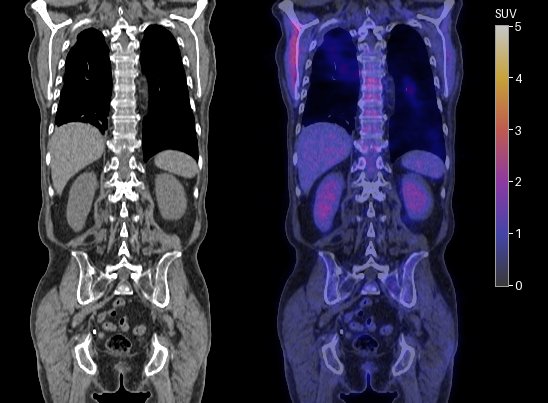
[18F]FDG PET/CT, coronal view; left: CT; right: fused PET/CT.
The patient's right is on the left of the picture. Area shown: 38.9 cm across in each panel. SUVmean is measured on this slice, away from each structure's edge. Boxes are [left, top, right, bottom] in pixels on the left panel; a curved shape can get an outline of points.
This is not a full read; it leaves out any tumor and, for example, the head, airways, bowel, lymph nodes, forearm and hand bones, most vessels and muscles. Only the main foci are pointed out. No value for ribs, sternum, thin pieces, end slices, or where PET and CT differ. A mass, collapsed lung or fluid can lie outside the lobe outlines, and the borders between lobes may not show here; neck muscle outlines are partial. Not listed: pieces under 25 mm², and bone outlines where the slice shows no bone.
The plane lies in the back part of the trunk.
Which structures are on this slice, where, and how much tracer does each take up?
| Structure | Location | Uptake |
|---|---|---|
| left kidney | [156, 172, 185, 218] | SUVmean about 1.3 |
| right kidney | [67, 172, 97, 230] | SUVmean about 1.5 |
| liver | [50, 124, 103, 192] | SUVmean about 1.1 |
| left lower lobe | [140, 32, 196, 160] | SUVmean about 0.4 |
| right lower lobe | [55, 52, 110, 132] | SUVmean about 0.3 |
| left upper lobe | [145, 26, 171, 36] | - |
| right upper lobe | [68, 30, 110, 74] | SUVmean about 0.8 |
| spleen | [154, 150, 197, 177] | SUVmean about 1.1 |
| aorta | [141, 79, 147, 96] | - |
| left deep back muscles | [129, 197, 152, 254] and [123, 2, 140, 23] | SUVmean about 0.5 |
| right deep back muscles | [95, 202, 119, 265] and [99, 4, 117, 25] | SUVmean about 0.4 |
| left gluteus maximus | [172, 296, 206, 400] | SUVmean about 0.5 |
| right gluteus maximus | [36, 287, 69, 398] | SUVmean about 0.5 |
| left gluteus medius | [169, 262, 186, 316] | SUVmean about 0.6 |
| right gluteus medius | [60, 259, 78, 308] | SUVmean about 0.5 |
| left ilium | [153, 251, 180, 306] | SUVmean about 0.9 |
| left ischium | [145, 336, 167, 376] | SUVmean about 0.7 |
| right ilium | [72, 251, 92, 305] | SUVmean about 0.9 |
| right ischium | [74, 336, 94, 374] | SUVmean about 0.6 |
| sacrum | [131, 270, 155, 301] and [92, 272, 116, 299] and [114, 283, 132, 293] | SUVmean about 0.9 |
| left scapula | outline 198,0 205,0 205,5 192,22 191,27 197,41 197,74 200,95 197,95 195,37 185,21 171,16 175,15 176,17 189,19 197,8 | SUVmean about 0.7 |
| right scapula | outline 37,0 44,2 50,21 54,24 69,21 69,23 57,28 50,43 50,91 52,92 50,98 48,98 48,56 51,30 32,6 33,2 | SUVmean about 0.8 |
| vertebrae (parts of 16 levels) | [119, 7, 122, 16] and [113, 19, 127, 29] and [126, 26, 136, 38] and [111, 28, 120, 40] and [114, 43, 134, 57] and [114, 60, 135, 72] and [114, 75, 134, 87] and [112, 88, 135, 102] and [111, 103, 136, 117] and [113, 120, 136, 136] and [111, 137, 136, 153] and [129, 156, 136, 168] and [111, 157, 117, 168] and [104, 171, 143, 201] and [134, 191, 138, 200] and [109, 195, 112, 200] and [120, 202, 126, 216] and [109, 216, 112, 220] and [136, 216, 138, 220] and [121, 223, 126, 235] and [119, 242, 128, 256] and outline 123,257 129,264 138,266 138,271 133,271 125,265 119,265 116,269 109,271 107,266 115,266 121,261 | SUVmean about 1.3 |
| right ribs | [74, 21, 88, 27] and [103, 30, 108, 35] and [62, 41, 68, 50] and [111, 43, 113, 50] and [111, 56, 113, 61] and [59, 60, 63, 68] and [56, 77, 61, 85] and [54, 90, 59, 98] and [52, 103, 56, 113] and [48, 124, 52, 134] and [107, 142, 110, 149] and [46, 152, 49, 162] and [104, 165, 108, 171] and [48, 186, 52, 194] | - |
| left ribs | [159, 21, 173, 27] and [138, 24, 146, 31] and [177, 37, 183, 46] and [135, 39, 138, 48] and [136, 56, 137, 63] and [183, 56, 187, 66] and [186, 77, 191, 87] and [190, 97, 194, 111] and [196, 124, 199, 134] and [137, 141, 139, 147] and [198, 156, 200, 166] and [137, 165, 143, 171] and [194, 187, 197, 196] | - |